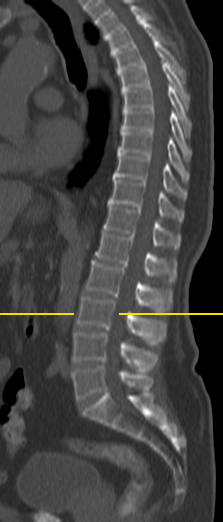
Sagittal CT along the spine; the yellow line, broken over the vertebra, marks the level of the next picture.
Level: L3.
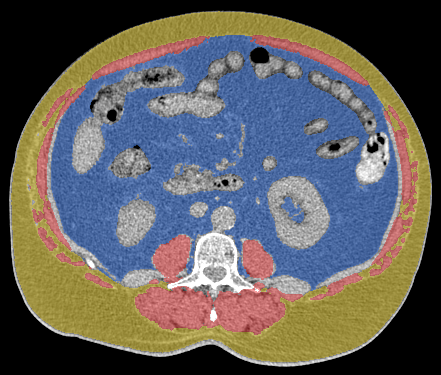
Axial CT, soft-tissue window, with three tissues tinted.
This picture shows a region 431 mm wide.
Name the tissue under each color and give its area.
Yellow: subcutaneous fat, 324 cm²
Blue: visceral fat, 433 cm²
Red: skeletal muscle, 139 cm²